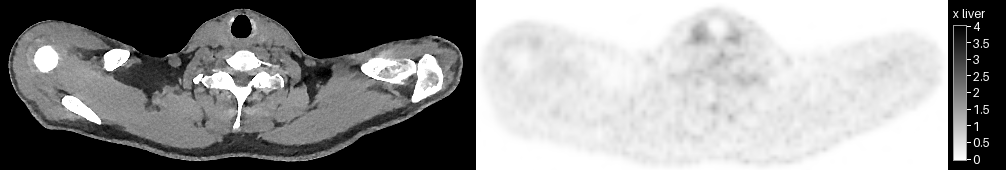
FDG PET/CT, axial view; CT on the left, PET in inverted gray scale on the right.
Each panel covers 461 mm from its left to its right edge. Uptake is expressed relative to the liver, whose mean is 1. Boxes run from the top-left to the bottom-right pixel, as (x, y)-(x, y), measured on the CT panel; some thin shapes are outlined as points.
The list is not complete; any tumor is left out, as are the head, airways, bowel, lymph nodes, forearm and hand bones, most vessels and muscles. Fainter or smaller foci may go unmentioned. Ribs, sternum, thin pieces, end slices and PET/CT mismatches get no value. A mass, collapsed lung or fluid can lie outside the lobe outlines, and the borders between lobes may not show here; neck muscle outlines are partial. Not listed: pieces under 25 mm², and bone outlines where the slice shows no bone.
Lower neck and top of the chest.
Outlined structures:
Left thyroid lobe: (256, 33)-(264, 42)
Right thyroid lobe: (219, 29)-(228, 45); overlapped by the focus
Left deep back muscles: (246, 94)-(273, 129); mean uptake 0.5 times the liver's
Right deep back muscles: (204, 91)-(233, 126); mean uptake 0.4 times the liver's
Left clavicle: (356, 56)-(415, 82); mean uptake 0.4 times the liver's
Right clavicle: (104, 44)-(132, 68); mean uptake 0.2 times the liver's
Right humerus: (30, 40)-(65, 77); mean uptake 0.2 times the liver's
Left scapula: (408, 56)-(441, 108); mean uptake 0.4 times the liver's
Right scapula: outline (67, 96) (80, 99) (102, 119) (103, 126) (96, 126) (79, 112) (70, 109) (64, 103); mean uptake 0.4 times the liver's
Vertebrae (parts of two levels): (229, 52)-(258, 71) and outline (222, 72) (229, 72) (232, 83) (239, 90) (248, 87) (261, 73) (280, 76) (283, 85) (253, 92) (244, 103) (240, 129) (233, 131) (235, 101) (223, 89) (206, 85) (206, 78); mean uptake 0.9 times the liver's
Right rib: (194, 74)-(203, 83)
A focus of increased uptake lies in the right thyroid lobe, at (218, 32)-(227, 41); peak uptake 1.8 times the liver's mean.